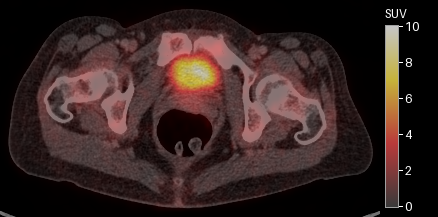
[18F]FDG PET/CT, transverse slice; fused image.
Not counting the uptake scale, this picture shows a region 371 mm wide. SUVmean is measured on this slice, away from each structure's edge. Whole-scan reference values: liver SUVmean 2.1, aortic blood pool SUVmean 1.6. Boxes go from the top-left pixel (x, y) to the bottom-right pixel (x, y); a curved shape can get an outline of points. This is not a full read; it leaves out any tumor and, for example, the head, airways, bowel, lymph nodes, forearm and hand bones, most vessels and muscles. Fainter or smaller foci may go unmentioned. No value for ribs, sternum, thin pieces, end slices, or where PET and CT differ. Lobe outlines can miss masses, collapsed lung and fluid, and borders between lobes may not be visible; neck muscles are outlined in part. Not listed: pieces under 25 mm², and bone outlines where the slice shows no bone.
The slice passes through the pelvis.
The urinary bladder is at (167, 52) to (222, 87), peak SUV 9.8 in this picture. The left femoral artery is at (259, 46) to (266, 54). Right femoral artery: (121, 40) to (128, 46). Left femoral vein at (249, 47) to (258, 57). Right femoral vein: (129, 41) to (135, 48). The left gluteus maximus is at (195, 141) to (329, 191), SUVmean 0.6. The right gluteus maximus is at outline (47, 123) (114, 144) (154, 169) (160, 178) (157, 186) (150, 188) (129, 177) (56, 156) (44, 140) (42, 129), SUVmean 0.6. Left iliopsoas, (266, 50) to (303, 86), SUVmean 0.7. Right iliopsoas, (87, 43) to (118, 62), SUVmean 0.9. Left acetabulum, ischium and pubic bone, outline (199, 36) (220, 38) (230, 52) (255, 72) (248, 89) (249, 99) (265, 106) (269, 115) (257, 139) (249, 142) (243, 137) (246, 123) (243, 70) (234, 63) (223, 68) (211, 55) (195, 51) (193, 44), SUVmean 1.5. Right acetabulum and ischium (102, 83) to (132, 132): SUVmean 1.4. Right pubic bone, (158, 33) to (189, 65), SUVmean 1.8. The left femur is at (256, 74) to (325, 144), SUVmean 0.9. The right femur is at (44, 66) to (117, 122), SUVmean 0.9.